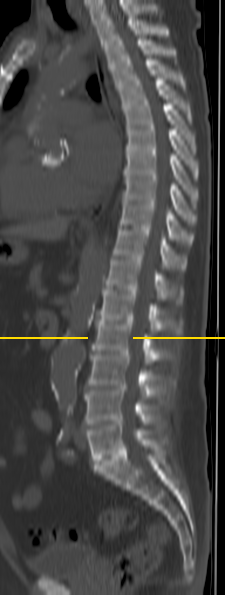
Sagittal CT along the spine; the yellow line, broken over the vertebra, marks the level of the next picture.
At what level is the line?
The line runs through the body of L2.
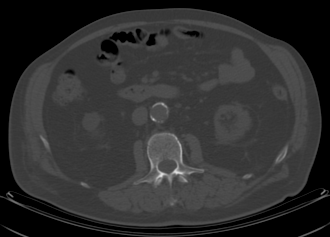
CT, axial slice, bone window.
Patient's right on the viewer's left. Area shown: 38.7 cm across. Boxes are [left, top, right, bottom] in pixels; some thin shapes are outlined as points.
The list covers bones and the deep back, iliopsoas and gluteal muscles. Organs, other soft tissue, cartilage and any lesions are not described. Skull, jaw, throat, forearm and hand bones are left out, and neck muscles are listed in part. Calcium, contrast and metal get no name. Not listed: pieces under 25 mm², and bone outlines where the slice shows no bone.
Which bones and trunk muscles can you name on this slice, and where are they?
Anatomy:
Part of L1: [179, 176, 184, 181]
L2 vertebra: [134, 133, 203, 184]
Left 11th rib: [276, 145, 287, 163]
Left 12th rib: [240, 174, 251, 179]
Right 11th rib: [40, 137, 48, 149]
Right 12th rib: [81, 182, 90, 188]
Left deep back muscles: [178, 173, 238, 209]
Right deep back muscles: [104, 185, 167, 210]
Left psoas: [186, 135, 201, 162]
Right psoas: [134, 142, 145, 171]